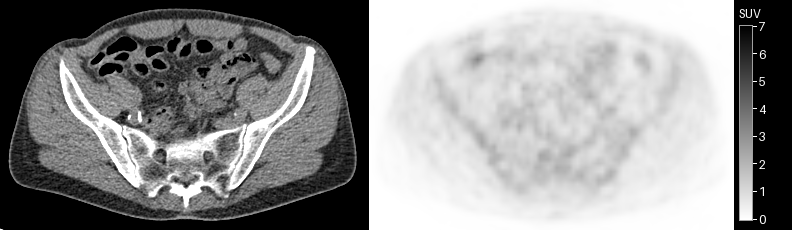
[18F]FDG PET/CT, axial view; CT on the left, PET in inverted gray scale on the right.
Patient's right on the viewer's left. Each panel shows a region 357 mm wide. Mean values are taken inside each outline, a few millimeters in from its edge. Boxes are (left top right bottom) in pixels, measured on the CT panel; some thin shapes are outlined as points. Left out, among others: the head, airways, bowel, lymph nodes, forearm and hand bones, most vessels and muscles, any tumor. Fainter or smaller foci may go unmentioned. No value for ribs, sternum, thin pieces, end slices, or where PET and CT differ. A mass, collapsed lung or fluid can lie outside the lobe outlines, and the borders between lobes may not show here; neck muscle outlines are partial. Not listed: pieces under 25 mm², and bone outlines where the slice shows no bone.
The slice passes through the pelvis.
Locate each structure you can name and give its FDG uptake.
Left iliac artery: (234 107 246 116). The right iliac artery is at (133 87 139 100). Left iliac vein at (216 116 244 127). Right iliac vein: (130 97 138 107). Left deep back muscles: (194 193 215 209). The right deep back muscles are at (154 191 181 209), SUVmean 0.8. Left gluteus maximus (236 154 320 198): SUVmean 0.6. The right gluteus maximus is at outline 40,148 69,151 106,165 123,176 141,194 143,201 131,200 43,164 39,158, SUVmean 0.5. Left gluteus medius, outline 328,76 335,81 338,97 329,135 315,146 296,147 264,160 262,154 274,137 313,112, SUVmean 0.7. Right gluteus medius outline 37,76 44,79 52,112 96,142 104,155 91,155 73,147 53,146 37,140 30,126 31,87: SUVmean 0.8. The left gluteus minimus is at outline 316,61 321,62 326,71 320,95 303,120 281,129 282,124 304,103, SUVmean 0.9. Right gluteus minimus outline 50,65 55,68 62,100 90,128 92,135 65,120 54,109 45,78: SUVmean 0.8. Left iliopsoas (237 51 304 118): SUVmean 0.9. Right iliopsoas (67 57 135 116): SUVmean 0.8. Left ilium outline 307,47 312,47 315,52 303,103 269,134 246,177 228,189 234,167 244,149 248,125 269,116 287,100 304,64: SUVmean 1.5. Right ilium, outline 62,61 87,101 121,127 135,183 120,172 96,131 83,123 68,106 60,81, SUVmean 1.6. Sacrum (124 127 244 206): SUVmean 1.5.